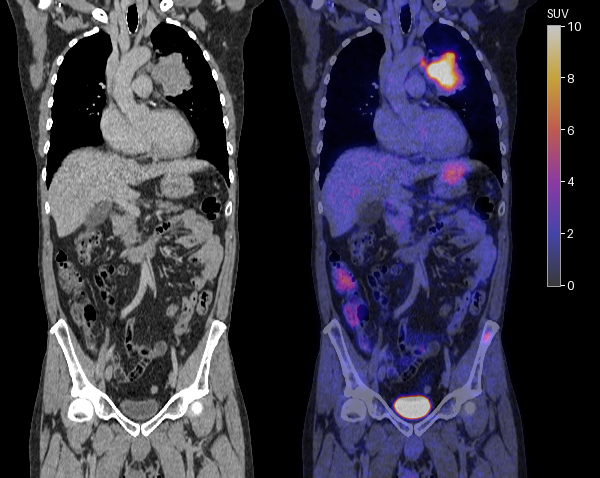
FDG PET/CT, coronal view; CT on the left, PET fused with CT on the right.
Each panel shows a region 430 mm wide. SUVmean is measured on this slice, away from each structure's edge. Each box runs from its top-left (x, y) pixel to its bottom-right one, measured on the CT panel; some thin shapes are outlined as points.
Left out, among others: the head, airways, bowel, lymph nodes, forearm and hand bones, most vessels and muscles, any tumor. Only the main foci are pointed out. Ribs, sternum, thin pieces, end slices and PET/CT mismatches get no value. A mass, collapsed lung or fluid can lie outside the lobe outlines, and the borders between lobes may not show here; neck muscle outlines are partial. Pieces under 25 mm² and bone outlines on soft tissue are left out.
The plane lies in the middle of the trunk.
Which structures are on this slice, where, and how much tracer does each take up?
[{"structure": "urinary bladder", "location": "(120, 399) to (157, 419)", "uptake": "peak above SUV 10, the top of the scale"}, {"structure": "gallbladder", "location": "(85, 204) to (108, 224)", "uptake": "SUVmean 0.6, well below the liver"}, {"structure": "liver", "location": "(48, 148) to (204, 237)", "uptake": "SUVmean 2.0"}, {"structure": "left lower lobe", "location": "(197, 124) to (229, 185)", "uptake": "SUVmean 0.2, well below the liver"}, {"structure": "right lower lobe", "location": "(46, 122) to (100, 186)", "uptake": "SUVmean 0.4, well below the liver"}, {"structure": "right middle lobe", "location": "(51, 96) to (105, 134)", "uptake": "SUVmean 0.5, well below the liver"}, {"structure": "left upper lobe", "location": "outline (162, 22) (163, 24) (172, 24) (181, 28) (194, 41) (209, 67) (217, 90) (222, 123) (209, 123) (204, 126) (204, 132) (200, 140) (185, 112) (168, 98) (172, 97) (173, 99) (174, 97) (175, 99) (181, 96) (183, 92) (188, 92) (193, 87) (194, 81) (193, 71) (189, 68) (188, 60) (190, 59) (190, 54) (182, 44) (163, 46) (161, 50) (157, 46) (153, 48) (150, 34)", "uptake": "SUVmean 0.6, well below the liver"}, {"structure": "right upper lobe", "location": "(53, 32) to (111, 100)", "uptake": "SUVmean 0.4, well below the liver"}, {"structure": "pancreas", "location": "(112, 212) to (137, 245) and (157, 201) to (182, 213)", "uptake": "SUVmean 1.9, similar to the liver"}, {"structure": "stomach", "location": "(160, 169) to (193, 198)", "uptake": "SUVmean 2.6; within 1 cm of its outline or inside it: peak SUV 5.7 in this picture"}, {"structure": "left thyroid lobe", "location": "(136, 0) to (142, 18)"}, {"structure": "right thyroid lobe", "location": "(120, 0) to (127, 16)"}, {"structure": "myocardium", "location": "outline (161, 107) (168, 107) (180, 112) (192, 127) (195, 140) (192, 149) (186, 155) (168, 158) (167, 156) (153, 155) (150, 151) (141, 129) (147, 131) (161, 148) (172, 154) (182, 152) (190, 143) (190, 135) (177, 117) (170, 113) (163, 113) (162, 115) (152, 113) (153, 109) (160, 109)", "uptake": "SUVmean 1.8, similar to the liver"}, {"structure": "right atrium", "location": "(99, 105) to (141, 153)", "uptake": "SUVmean 1.6, below the liver"}, {"structure": "left ventricle", "location": "(141, 112) to (189, 153)", "uptake": "SUVmean 1.8, similar to the liver"}, {"structure": "right ventricle", "location": "(141, 135) to (149, 151)"}, {"structure": "aorta", "location": "(114, 49) to (149, 123) and (141, 261) to (149, 280)", "uptake": "SUVmean 1.6, below the liver"}, {"structure": "left iliac artery", "location": "(171, 347) to (177, 374)"}, {"structure": "left common iliac artery", "location": "(148, 279) to (152, 288)"}, {"structure": "right common iliac artery", "location": "outline (141, 279) (145, 279) (146, 282) (140, 301) (124, 316) (120, 316) (123, 307) (127, 306) (136, 295)", "uptake": "SUVmean 1.1, below the liver"}, {"structure": "right iliac artery", "location": "(106, 345) to (113, 361)"}, {"structure": "left external iliac vein", "location": "(169, 371) to (175, 387)"}, {"structure": "right external iliac vein", "location": "(105, 366) to (111, 380)"}, {"structure": "portal and splenic vein", "location": "(108, 197) to (140, 215) and (155, 210) to (161, 215)", "uptake": "SUVmean 1.9, similar to the liver"}, {"structure": "pulmonary artery", "location": "(130, 75) to (151, 96)", "uptake": "SUVmean 1.9, similar to the liver"}, {"structure": "left gluteus medius", "location": "(218, 339) to (231, 391)", "uptake": "SUVmean 1.2"}, {"structure": "right gluteus medius", "location": "(42, 337) to (56, 402)", "uptake": "SUVmean 1.2"}, {"structure": "left gluteus minimus", "location": "(210, 349) to (221, 396)", "uptake": "SUVmean 1.2"}, {"structure": "right gluteus minimus", "location": "(57, 349) to (68, 395)", "uptake": "SUVmean 1.4"}, {"structure": "left iliopsoas", "location": "(177, 330) to (207, 387) and (191, 414) to (212, 436)", "uptake": "SUVmean 1.1"}, {"structure": "right iliopsoas", "location": "(71, 334) to (105, 387) and (70, 426) to (88, 445)", "uptake": "SUVmean 1.1"}, {"structure": "left hip bone", "location": "outline (214, 321) (222, 322) (225, 327) (210, 354) (206, 377) (207, 393) (191, 396) (182, 415) (174, 419) (165, 417) (149, 431) (147, 436) (144, 436) (141, 432) (142, 424) (156, 416) (172, 396) (185, 388) (189, 388) (195, 381) (197, 371) (202, 363) (202, 356) (206, 350) (210, 328)", "uptake": "SUVmean 1.1 away from the focus"}, {"structure": "right hip bone", "location": "outline (59, 319) (62, 319) (66, 324) (72, 350) (86, 380) (94, 388) (105, 394) (122, 416) (137, 424) (138, 432) (135, 436) (125, 430) (115, 417) (109, 417) (108, 419) (99, 417) (93, 404) (91, 406) (86, 400) (72, 395) (73, 379) (68, 362) (57, 337) (50, 331)", "uptake": "SUVmean 1.1"}, {"structure": "left clavicle", "location": "(160, 0) to (171, 10)", "uptake": "SUVmean 1.0"}, {"structure": "right clavicle", "location": "(92, 9) to (106, 21)", "uptake": "SUVmean 1.1"}, {"structure": "left femur", "location": "(191, 399) to (201, 413)"}, {"structure": "right femur", "location": "(68, 397) to (93, 421)", "uptake": "SUVmean 0.7"}, {"structure": "right humerus", "location": "(39, 0) to (49, 8)"}, {"structure": "right ribs", "location": "(84, 28) to (97, 35) and (69, 39) to (75, 46) and (57, 56) to (62, 65) and (51, 75) to (56, 83) and (48, 97) to (52, 106) and (46, 120) to (51, 128) and (43, 141) to (48, 153) and (42, 169) to (45, 179) and (45, 202) to (48, 211)"}, {"structure": "left ribs", "location": "(167, 19) to (179, 25) and (188, 32) to (195, 38) and (202, 51) to (208, 61) and (212, 69) to (217, 80) and (219, 94) to (224, 104) and (223, 116) to (227, 128) and (227, 142) to (231, 153) and (229, 171) to (231, 181) and (225, 202) to (231, 215)"}]
An area of increased uptake lies in the chest, left of the midline, next to the left upper lobe, covering (146, 49) to (190, 93); peak above SUV 10, the top of the scale. A focus of increased uptake lies in the left ilium, at (211, 332) to (215, 340); peak SUV 5.1 in this picture.
There is also increased uptake at (67, 272) to (79, 288) (peak SUV 5.5 in this picture), outside the named organs.